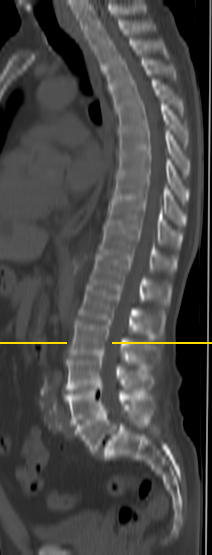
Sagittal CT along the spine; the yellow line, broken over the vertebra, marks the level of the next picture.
The line crosses the L2 vertebral body.
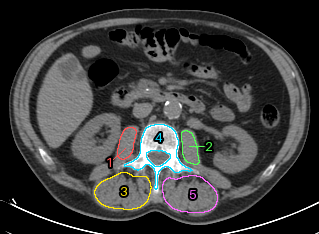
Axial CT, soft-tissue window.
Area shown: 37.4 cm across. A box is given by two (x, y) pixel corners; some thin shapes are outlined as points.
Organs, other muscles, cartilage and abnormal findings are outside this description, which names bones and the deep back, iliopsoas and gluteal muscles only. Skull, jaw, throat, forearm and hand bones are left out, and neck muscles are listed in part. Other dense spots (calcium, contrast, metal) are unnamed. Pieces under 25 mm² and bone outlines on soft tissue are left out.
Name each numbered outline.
1: right psoas
2: left psoas
3: right deep back muscles
4: L2 vertebra
5: left deep back muscles
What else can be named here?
Left 11th rib: (263, 165)-(274, 175)
Right 11th rib: (39, 149)-(49, 161)